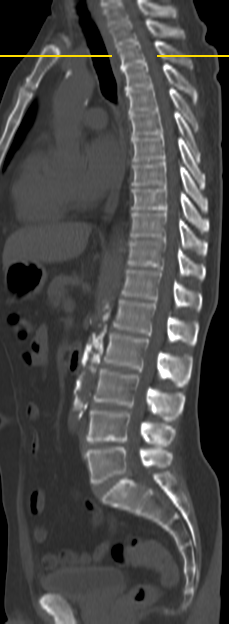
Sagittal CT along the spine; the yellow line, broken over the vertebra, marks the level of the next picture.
The line runs through the body of T3.
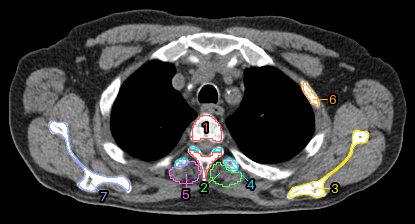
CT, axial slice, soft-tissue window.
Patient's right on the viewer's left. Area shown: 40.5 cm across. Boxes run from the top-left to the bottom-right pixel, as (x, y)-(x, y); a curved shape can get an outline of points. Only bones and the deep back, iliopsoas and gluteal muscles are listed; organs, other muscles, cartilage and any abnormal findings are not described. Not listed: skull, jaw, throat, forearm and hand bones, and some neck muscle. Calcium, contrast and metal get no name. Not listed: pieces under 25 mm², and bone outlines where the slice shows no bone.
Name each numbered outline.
1: T3 vertebra
2: left deep back muscles
3: left scapula
4: T4 vertebra
5: right deep back muscles
6: left 2nd rib
7: right scapula
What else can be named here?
Left 1st rib: (250, 44)-(274, 66)
Left 3rd rib: (306, 135)-(322, 157)
Left 4th rib: outline (232, 149) (256, 164) (289, 174) (278, 178) (256, 174) (236, 161)
Right 1st rib: (150, 42)-(174, 61)
Right 2nd rib: (101, 79)-(118, 114)
Right 3rd rib: (105, 144)-(124, 163)
Right 4th rib: (162, 158)-(169, 165)
Sternum: (187, 33)-(240, 54)
Left clavicle: (228, 57)-(236, 65)
Right clavicle: (189, 55)-(198, 61)